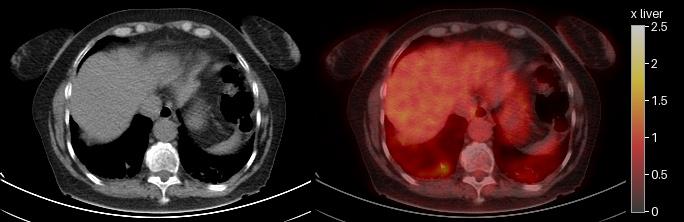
18F-FDG PET/CT, axial slice; left: CT; right: fused PET/CT.
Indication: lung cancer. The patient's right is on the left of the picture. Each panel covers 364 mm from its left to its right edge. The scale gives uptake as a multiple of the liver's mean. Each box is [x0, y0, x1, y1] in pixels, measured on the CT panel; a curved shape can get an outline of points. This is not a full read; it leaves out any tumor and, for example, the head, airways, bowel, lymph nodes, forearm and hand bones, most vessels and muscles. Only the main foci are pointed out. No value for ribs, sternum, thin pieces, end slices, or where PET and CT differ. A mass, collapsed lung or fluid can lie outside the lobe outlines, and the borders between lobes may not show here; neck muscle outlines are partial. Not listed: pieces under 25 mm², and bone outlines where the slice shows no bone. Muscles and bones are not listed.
Level of the lung bases and upper abdomen.
Anatomy and uptake:
- Liver: [71, 49, 175, 141]; here 1.0 times the whole liver's mean
- Left lower lobe: [179, 126, 204, 169] and [212, 175, 218, 180]
- Right lower lobe: outline 135,116 146,117 151,121 146,148 138,167 134,166 134,160 131,159 133,157 128,151 130,144 117,152 121,154 122,170 119,173 122,175 119,177 117,173 106,169 110,167 110,160 116,152 109,156 102,167 94,165 94,155 86,158 88,163 80,159 88,149 93,154 101,150 107,152 107,148 115,149 118,144 104,144 123,135 and outline 70,121 75,123 79,139 86,145 91,146 85,148 77,155 72,144 and [101, 171, 111, 176]; mean uptake 0.6 times the liver's
- Right middle lobe: [85, 37, 114, 57]
- Left upper lobe: [231, 55, 235, 61]
- Spleen: [208, 133, 239, 153]
- Stomach: [186, 104, 205, 129]; mean uptake 0.7 times the liver's
- Aorta: [153, 118, 176, 140]; mean uptake 0.8 times the liver's
- Inferior vena cava: [140, 95, 161, 116]; mean uptake 0.8 times the liver's